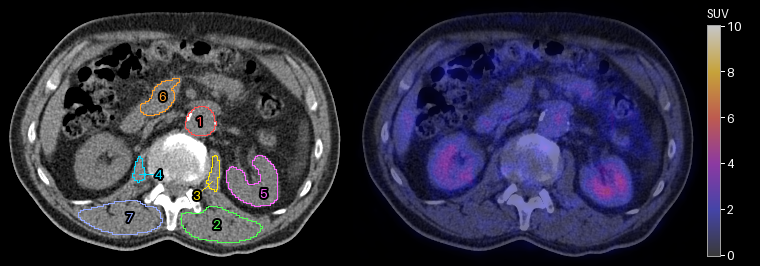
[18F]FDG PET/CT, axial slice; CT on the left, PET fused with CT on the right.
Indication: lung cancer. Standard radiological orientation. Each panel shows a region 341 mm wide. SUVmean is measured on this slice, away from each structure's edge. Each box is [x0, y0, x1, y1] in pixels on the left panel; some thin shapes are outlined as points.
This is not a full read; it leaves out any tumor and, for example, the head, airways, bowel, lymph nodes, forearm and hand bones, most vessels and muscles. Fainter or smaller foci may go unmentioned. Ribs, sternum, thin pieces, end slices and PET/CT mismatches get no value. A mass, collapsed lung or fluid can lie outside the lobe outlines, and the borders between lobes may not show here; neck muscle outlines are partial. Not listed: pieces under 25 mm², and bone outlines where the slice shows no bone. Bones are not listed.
The slice passes through the abdomen.
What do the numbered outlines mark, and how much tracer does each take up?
1: aorta, SUVmean about 2.2
2: left deep back muscles, SUVmean about 0.9
3: left psoas
4: right psoas
5: left kidney, SUVmean about 3.0
6: pancreas, SUVmean about 1.6
7: right deep back muscles, SUVmean about 0.9
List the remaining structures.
Right kidney: [74, 132, 130, 189]; SUVmean about 2.7
Liver: [40, 80, 68, 154]; SUVmean about 1.9
On PET there is increased uptake at [243, 187, 258, 194] and [264, 177, 269, 187], in or next to the left kidney (brightest of these: peak SUV 4.6 in this picture).